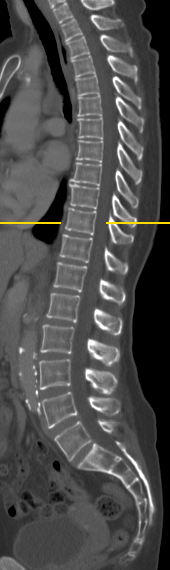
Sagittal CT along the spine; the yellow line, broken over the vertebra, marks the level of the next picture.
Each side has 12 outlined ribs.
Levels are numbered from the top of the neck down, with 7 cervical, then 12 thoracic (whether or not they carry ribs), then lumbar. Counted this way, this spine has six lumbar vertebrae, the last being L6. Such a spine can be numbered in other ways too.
Level: T11.
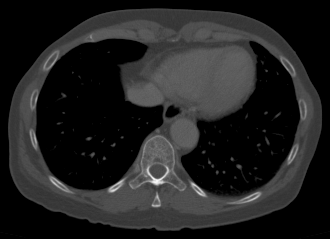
CT, axial slice, bone window.
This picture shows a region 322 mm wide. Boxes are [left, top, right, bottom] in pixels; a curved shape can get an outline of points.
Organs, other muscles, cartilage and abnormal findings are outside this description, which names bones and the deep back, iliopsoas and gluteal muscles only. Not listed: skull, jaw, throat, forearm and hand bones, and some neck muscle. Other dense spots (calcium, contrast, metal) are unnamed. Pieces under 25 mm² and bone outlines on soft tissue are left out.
Anatomy:
- Part of T10: [151, 192, 160, 206]
- T11 vertebra: [130, 135, 186, 191]
- Left 7th rib: [281, 58, 295, 77]
- Left 8th rib: [299, 99, 306, 120]
- Left 9th rib: [287, 144, 297, 165]
- Left 10th rib: [225, 192, 260, 203]
- Left 11th rib: [190, 181, 204, 195]
- Right 6th rib: [85, 33, 93, 41]
- Right 7th rib: [42, 52, 58, 71]
- Right 8th rib: [30, 90, 38, 111]
- Right 9th rib: [30, 130, 36, 151]
- Right 10th rib: [50, 176, 72, 192]
- Right 11th rib: [110, 178, 126, 191] and [134, 165, 138, 172]
- Left deep back muscles: [162, 189, 212, 212]
- Right deep back muscles: [102, 187, 152, 209]